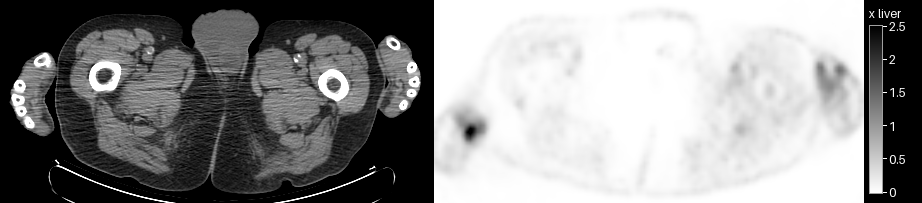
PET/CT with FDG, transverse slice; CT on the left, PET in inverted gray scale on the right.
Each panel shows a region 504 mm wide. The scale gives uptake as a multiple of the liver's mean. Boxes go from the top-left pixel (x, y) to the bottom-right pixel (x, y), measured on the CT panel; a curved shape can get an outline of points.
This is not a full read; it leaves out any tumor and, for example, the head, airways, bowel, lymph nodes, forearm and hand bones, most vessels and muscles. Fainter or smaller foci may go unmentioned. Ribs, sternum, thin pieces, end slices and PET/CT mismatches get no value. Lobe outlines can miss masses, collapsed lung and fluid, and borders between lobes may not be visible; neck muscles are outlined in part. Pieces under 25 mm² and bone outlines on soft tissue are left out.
Upper thighs.
Left gluteus maximus, (270, 121) to (331, 171), mean uptake 0.2 times the liver's. Right gluteus maximus, (95, 106) to (163, 169), mean uptake 0.1 times the liver's. Left femur, (318, 69) to (348, 101), mean uptake 0.2 times the liver's. Right femur (89, 61) to (121, 90): mean uptake 0.0 times the liver's.
There is a focus of increased uptake in or next to an elbow, forearm or hand (peak above 2.5 times the liver's mean, the top of the scale), at (32, 126) to (40, 136).